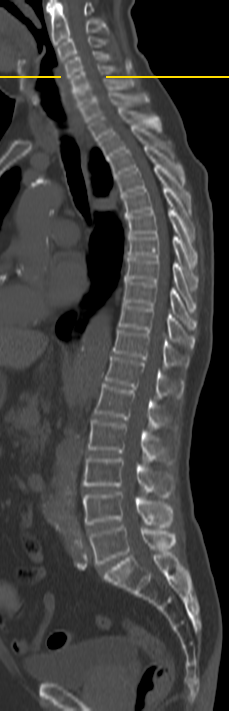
The yellow line on this side view shows where the following axial slice lies.
The line runs through the body of C5.
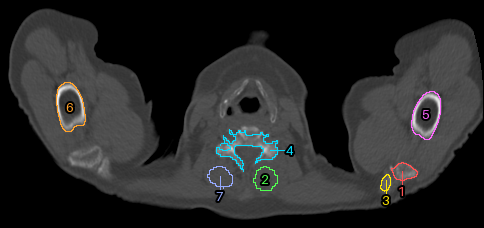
Transverse CT slice, bone window.
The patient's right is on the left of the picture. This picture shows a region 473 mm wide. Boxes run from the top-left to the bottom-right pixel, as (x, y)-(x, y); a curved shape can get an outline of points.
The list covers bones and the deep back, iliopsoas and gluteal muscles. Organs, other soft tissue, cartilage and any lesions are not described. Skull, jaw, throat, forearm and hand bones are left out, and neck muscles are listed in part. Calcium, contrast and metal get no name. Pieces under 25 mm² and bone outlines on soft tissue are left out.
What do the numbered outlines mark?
1: left scapula
2: left paraspinal muscles (part)
3: left clavicle
4: C5
5: left humerus
6: right humerus
7: right paraspinal muscles (part)
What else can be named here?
Part of C4: (243, 126)-(257, 131)
Part of C6: (218, 144)-(229, 149)
Right clavicle: (98, 158)-(109, 176)
Right scapula: (68, 146)-(102, 168)